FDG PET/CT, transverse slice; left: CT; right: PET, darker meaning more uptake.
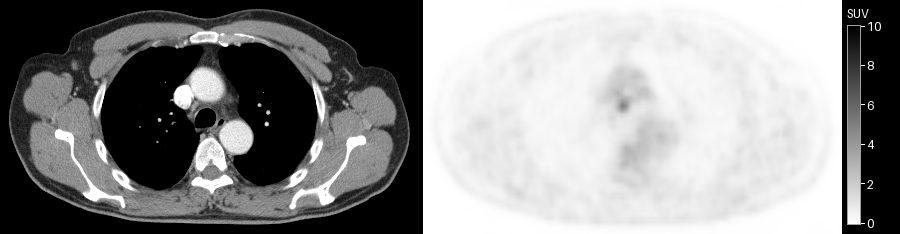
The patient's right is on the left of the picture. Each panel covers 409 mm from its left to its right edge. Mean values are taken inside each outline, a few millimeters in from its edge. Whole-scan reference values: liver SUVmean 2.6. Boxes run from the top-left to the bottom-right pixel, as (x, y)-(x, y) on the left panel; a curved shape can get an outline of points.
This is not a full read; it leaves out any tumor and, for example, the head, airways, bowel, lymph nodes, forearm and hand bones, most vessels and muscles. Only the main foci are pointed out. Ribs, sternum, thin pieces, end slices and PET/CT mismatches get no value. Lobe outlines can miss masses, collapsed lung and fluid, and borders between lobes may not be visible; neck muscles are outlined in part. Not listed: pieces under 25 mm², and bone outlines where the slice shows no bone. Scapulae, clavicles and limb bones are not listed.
Thoracic level.
[{"structure": "left lower lobe", "location": "(235, 150)-(298, 184)", "uptake": "SUVmean 0.5, well below the liver"}, {"structure": "right lower lobe", "location": "(155, 167)-(187, 189)"}, {"structure": "left upper lobe", "location": "(219, 44)-(315, 160)", "uptake": "SUVmean 0.4, well below the liver"}, {"structure": "right upper lobe", "location": "(102, 47)-(200, 187)", "uptake": "SUVmean 0.4, well below the liver"}, {"structure": "aorta", "location": "(219, 119)-(252, 154) and (190, 68)-(224, 101)", "uptake": "SUVmean 1.9, below the liver"}, {"structure": "left deep back muscles", "location": "(216, 187)-(246, 206)", "uptake": "SUVmean 1.0"}, {"structure": "right deep back muscles", "location": "(179, 188)-(207, 206)", "uptake": "SUVmean 1.0"}, {"structure": "sternum", "location": "(190, 31)-(218, 42)"}, {"structure": "vertebra", "location": "(196, 138)-(226, 170) and (192, 175)-(232, 192)", "uptake": "SUVmean 2.4"}, {"structure": "right ribs", "location": "(93, 87)-(104, 116) and (96, 141)-(106, 161) and (113, 170)-(133, 189)"}, {"structure": "left ribs", "location": "(313, 83)-(323, 120) and (310, 141)-(321, 162) and (287, 170)-(304, 186)"}]
There is a focus of increased uptake in the chest, near the midline, next to the aorta (peak SUV 4.9 in this picture), at (196, 102)-(204, 110).